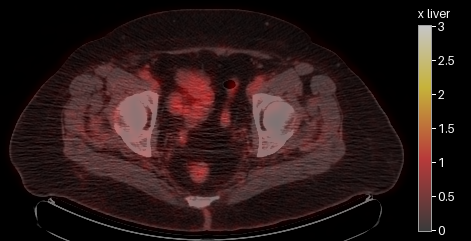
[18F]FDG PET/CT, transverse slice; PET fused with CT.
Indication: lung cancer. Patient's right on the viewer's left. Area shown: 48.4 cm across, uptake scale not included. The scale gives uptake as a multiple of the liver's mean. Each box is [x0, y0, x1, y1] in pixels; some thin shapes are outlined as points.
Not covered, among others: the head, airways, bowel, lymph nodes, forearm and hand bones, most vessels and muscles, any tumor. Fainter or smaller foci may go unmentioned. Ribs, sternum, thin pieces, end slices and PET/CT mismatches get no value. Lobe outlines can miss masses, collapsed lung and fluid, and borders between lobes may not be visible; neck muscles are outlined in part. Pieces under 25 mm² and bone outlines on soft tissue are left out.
The slice passes through the pelvis.
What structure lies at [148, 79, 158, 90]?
Right external iliac or femoral vein.
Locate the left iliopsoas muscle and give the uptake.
At [258, 69, 302, 94]; about 0.2 x liver.
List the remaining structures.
Right femur: [114, 100, 146, 132]; about 0.3 x liver
Left gluteus minimus: [295, 102, 315, 143]
Right gluteus minimus: [91, 109, 118, 144]
Left gluteus maximus: outline 332,143 337,143 341,151 328,167 273,185 239,202 228,199 229,190 251,173 296,159; about 0.2 x liver
Left pelvic bone around the acetabulum: [253, 94, 291, 156]; about 0.3 x liver
Right gluteus maximus: outline 71,142 146,170 176,195 177,203 171,204 125,182 82,167 68,155; about 0.2 x liver
Right pelvic bone around the acetabulum: [117, 91, 157, 156]; about 0.4 x liver
Left external iliac or femoral vein: [246, 82, 257, 94]
Left gluteus medius: outline 325,118 330,122 329,135 322,144 308,149 308,145 321,133
Left femur: [264, 102, 295, 135]; about 0.2 x liver
Coccyx or lowest sacrum: [184, 196, 215, 207]
Left external iliac or femoral artery: [255, 77, 263, 83]
Right external iliac or femoral artery: [140, 72, 149, 79]
Right iliopsoas muscle: [107, 69, 148, 92]; about 0.3 x liver
Right gluteus medius: [63, 102, 95, 144]; about 0.4 x liver